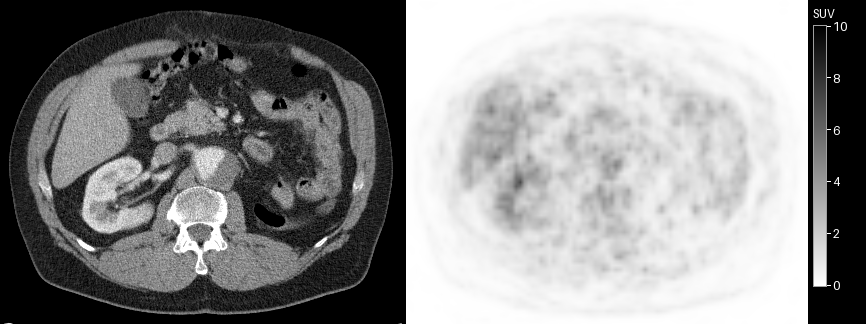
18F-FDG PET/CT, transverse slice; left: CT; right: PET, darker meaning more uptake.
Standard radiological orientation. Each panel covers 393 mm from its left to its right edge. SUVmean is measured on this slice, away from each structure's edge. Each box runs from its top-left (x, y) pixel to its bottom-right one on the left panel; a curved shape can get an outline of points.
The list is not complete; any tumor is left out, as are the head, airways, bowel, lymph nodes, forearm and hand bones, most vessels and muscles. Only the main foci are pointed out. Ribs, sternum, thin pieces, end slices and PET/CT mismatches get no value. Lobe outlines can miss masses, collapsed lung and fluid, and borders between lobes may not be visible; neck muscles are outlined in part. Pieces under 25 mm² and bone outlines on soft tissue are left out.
Abdomen.
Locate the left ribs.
At (353, 183) to (361, 189) and (316, 236) to (327, 245).
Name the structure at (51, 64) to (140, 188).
Liver, SUVmean 3.0.
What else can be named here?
Pancreas: (171, 99) to (224, 134); SUVmean 2.5
Left psoas: (228, 195) to (244, 231); SUVmean 1.0
Right rib: (77, 239) to (93, 249)
Right kidney: (82, 156) to (152, 232); SUVmean 3.3
Left deep back muscles: (210, 241) to (295, 286); SUVmean 1.1
Right psoas: (154, 196) to (170, 231); SUVmean 1.4
Gallbladder: (111, 76) to (147, 117); SUVmean 2.1
Inferior vena cava: (154, 143) to (177, 163); SUVmean 2.3
Vertebrae (parts of two levels): (169, 187) to (226, 252) and (184, 239) to (206, 274) and (204, 239) to (218, 249); SUVmean 2.6
Right deep back muscles: (102, 244) to (192, 288); SUVmean 1.1
Aorta: (191, 146) to (238, 188); SUVmean 2.2
On PET there is increased uptake at (97, 196) to (105, 200) and (107, 173) to (117, 190), in or next to the right kidney (brightest of these: peak SUV 7.0 in this picture).